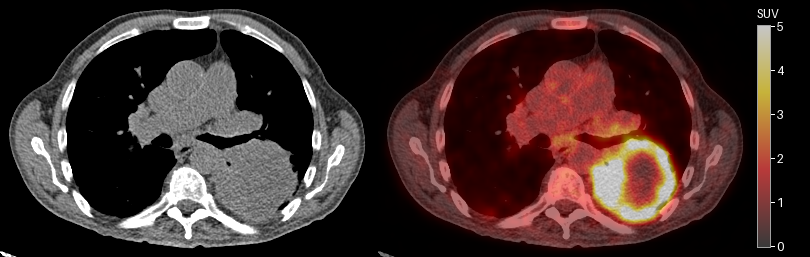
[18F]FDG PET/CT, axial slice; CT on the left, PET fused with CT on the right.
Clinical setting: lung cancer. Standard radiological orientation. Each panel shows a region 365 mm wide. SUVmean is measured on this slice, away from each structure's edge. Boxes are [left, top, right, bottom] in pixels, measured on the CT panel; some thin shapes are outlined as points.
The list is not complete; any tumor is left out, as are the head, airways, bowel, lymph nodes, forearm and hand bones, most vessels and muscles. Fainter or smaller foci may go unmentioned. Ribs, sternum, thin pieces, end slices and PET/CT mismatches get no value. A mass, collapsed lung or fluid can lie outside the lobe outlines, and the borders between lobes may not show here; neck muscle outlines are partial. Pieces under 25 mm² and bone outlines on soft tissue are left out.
Chest.
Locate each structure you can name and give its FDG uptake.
| Structure | Location | Uptake |
|---|---|---|
| right lower lobe | [79, 146, 175, 218] | SUVmean 0.6 |
| left upper lobe | [221, 31, 315, 176] | SUVmean 0.5 |
| right upper lobe | [67, 29, 215, 184] | SUVmean 0.5 |
| aorta | [167, 60, 201, 96] and [190, 145, 223, 173] | SUVmean 1.4 |
| pulmonary artery | [141, 62, 235, 134] | SUVmean 1.3 |
| left deep back muscles | [195, 222, 228, 241] | SUVmean 0.6 |
| right deep back muscles | [147, 220, 181, 241] | SUVmean 0.8 |
| left scapula | outline 339,145 343,147 343,154 339,162 329,169 321,189 306,198 306,195 325,179 328,160 | - |
| right scapula | outline 35,137 41,140 50,158 55,176 66,187 66,190 63,190 53,181 51,167 47,159 34,150 31,143 | - |
| sternum | [173, 16, 208, 29] | - |
| vertebrae (parts of three levels) | [170, 168, 206, 202] and [169, 208, 180, 214] and [194, 209, 206, 214] and [169, 212, 206, 231] and [185, 232, 191, 238] | SUVmean 1.9 |
| right ribs | [98, 29, 137, 53] and [62, 83, 74, 108] and [58, 131, 66, 151] and [62, 162, 72, 181] and [75, 192, 92, 216] and outline 165,196 169,205 150,223 138,226 122,224 156,205 | - |
| left ribs | [244, 26, 281, 51] and [302, 82, 315, 107] and [312, 131, 320, 148] and [304, 168, 314, 187] and outline 211,198 220,211 252,227 253,233 235,230 217,220 207,208 and [282, 200, 298, 221] | - |
An area of increased uptake lies in the chest, left of the midline, covering [213, 124, 299, 223]; peak above SUV 5, the top of the scale.